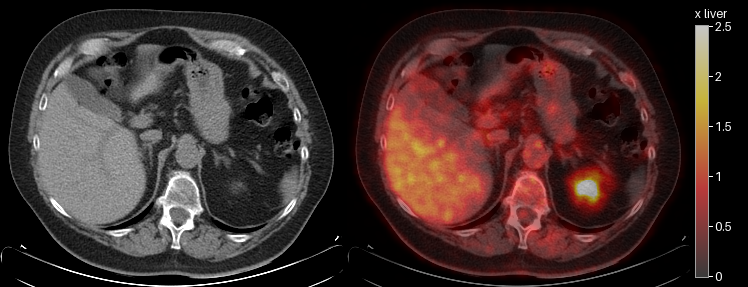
[18F]FDG PET/CT, axial slice; CT on the left, PET fused with CT on the right.
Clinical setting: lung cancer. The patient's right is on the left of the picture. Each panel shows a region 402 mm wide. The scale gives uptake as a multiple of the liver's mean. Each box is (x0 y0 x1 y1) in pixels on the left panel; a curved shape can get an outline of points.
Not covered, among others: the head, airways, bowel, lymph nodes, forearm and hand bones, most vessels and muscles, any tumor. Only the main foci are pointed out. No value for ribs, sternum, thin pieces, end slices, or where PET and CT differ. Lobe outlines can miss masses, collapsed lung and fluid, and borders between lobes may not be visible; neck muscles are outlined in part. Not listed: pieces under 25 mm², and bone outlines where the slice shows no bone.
Abdominal level.
[{"structure": "left adrenal gland", "location": "(213 150 226 165)"}, {"structure": "right adrenal gland", "location": "(139 142 153 158)"}, {"structure": "gallbladder", "location": "(64 75 120 117)", "uptake": "mean uptake 0.5 times the liver's"}, {"structure": "liver", "location": "(39 81 145 222) and (132 72 158 98) and (141 47 152 50)", "uptake": "here 1.0 times the whole liver's mean"}, {"structure": "left lower lobe", "location": "(215 221 241 231)"}, {"structure": "right lower lobe", "location": "(119 208 148 225)"}, {"structure": "spleen", "location": "(281 171 296 202)"}, {"structure": "stomach", "location": "(151 44 230 142)", "uptake": "mean uptake 0.5 times the liver's"}, {"structure": "aorta", "location": "(176 144 200 167)", "uptake": "mean uptake 0.7 times the liver's"}, {"structure": "inferior vena cava", "location": "(140 130 162 142)"}, {"structure": "portal and splenic vein", "location": "(131 115 152 128) and (251 161 258 167)"}, {"structure": "left deep back muscles", "location": "(182 230 230 257)", "uptake": "mean uptake 0.6 times the liver's"}, {"structure": "right deep back muscles", "location": "(118 226 168 253)", "uptake": "mean uptake 0.3 times the liver's"}, {"structure": "vertebrae (parts of two levels)", "location": "(158 173 200 228) and outline 164,221 170,222 176,228 186,224 191,226 191,228 185,229 180,233 178,238 179,248 172,247 173,236 171,230 162,224", "uptake": "mean uptake 0.8 times the liver's"}, {"structure": "right ribs", "location": "(39 95 46 110) and (34 136 38 149) and (51 199 68 216) and (109 229 132 235)"}, {"structure": "left ribs", "location": "(280 79 288 89) and (294 109 300 121) and (302 148 307 160) and (280 200 295 217) and (228 235 248 241)"}]
There is a focus of increased uptake in the lower chest or upper abdomen, left of the midline (peak above 2.5 times the liver's mean, the top of the scale), at (229 180 250 198).